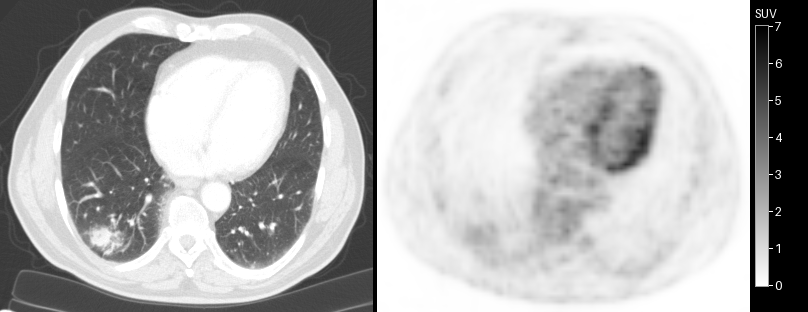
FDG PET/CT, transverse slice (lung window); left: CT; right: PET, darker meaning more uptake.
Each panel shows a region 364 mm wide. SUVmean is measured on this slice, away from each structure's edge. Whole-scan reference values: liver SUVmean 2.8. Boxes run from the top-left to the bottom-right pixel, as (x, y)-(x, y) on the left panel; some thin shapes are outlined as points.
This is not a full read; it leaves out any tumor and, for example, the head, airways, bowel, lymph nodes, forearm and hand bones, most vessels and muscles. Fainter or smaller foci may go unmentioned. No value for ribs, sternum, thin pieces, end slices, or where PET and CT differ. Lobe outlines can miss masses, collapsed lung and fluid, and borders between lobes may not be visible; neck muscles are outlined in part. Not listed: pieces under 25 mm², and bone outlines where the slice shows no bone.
Thoracic level.
| Structure | Location | Uptake |
|---|---|---|
| left lower lobe | (215, 156)-(318, 267) | SUVmean 0.6, well below the liver |
| right lower lobe | (62, 137)-(174, 262) | SUVmean 0.7, well below the liver |
| right middle lobe | (61, 34)-(189, 170) | SUVmean 0.4, well below the liver |
| left upper lobe | (262, 68)-(323, 165) | SUVmean 0.5, well below the liver |
| myocardium | outline (261, 60) (280, 69) (286, 83) (286, 110) (280, 133) (266, 158) (250, 169) (238, 169) (235, 163) (254, 153) (270, 130) (278, 104) (275, 76) (266, 68) (251, 73) (238, 89) (229, 112) (215, 128) (210, 141) (205, 136) (205, 123) (228, 83) (251, 63) | SUVmean 3.5, above the liver |
| left atrium | (178, 145)-(234, 173) | SUVmean 2.3, below the liver |
| right atrium | (147, 86)-(203, 164) | SUVmean 1.8, below the liver |
| left ventricle | (211, 69)-(277, 162) | SUVmean 3.0, similar to the liver |
| right ventricle | (170, 56)-(252, 129) | SUVmean 1.8, below the liver |
| aorta | (201, 182)-(229, 212) | SUVmean 1.8, below the liver |
| left deep back muscles | (195, 259)-(232, 287) | SUVmean 0.7 |
| right deep back muscles | (141, 256)-(181, 279) | SUVmean 1.1 |
| sternum | (180, 28)-(212, 40) | - |
| vertebrae (parts of three levels) | (168, 196)-(207, 252) and (171, 250)-(200, 266) and (187, 270)-(192, 275) | SUVmean 2.4 |
| right ribs | (62, 60)-(81, 98) and (53, 123)-(61, 152) and (56, 180)-(72, 233) and outline (165, 229) (168, 232) (168, 239) (153, 258) (132, 269) (118, 269) (121, 265) (145, 254) (158, 241) | - |
| left ribs | (308, 69)-(324, 101) and (322, 117)-(329, 147) and (316, 168)-(323, 198) and outline (211, 232) (223, 255) (246, 270) (263, 270) (274, 265) (302, 236) (303, 241) (297, 252) (272, 275) (244, 278) (217, 265) (206, 242) | - |